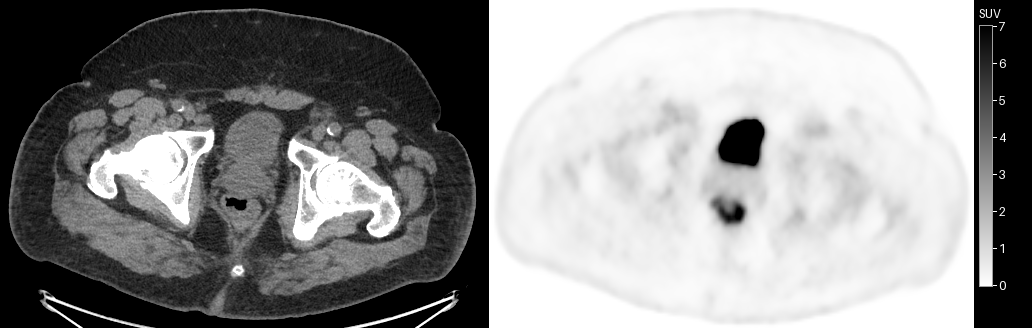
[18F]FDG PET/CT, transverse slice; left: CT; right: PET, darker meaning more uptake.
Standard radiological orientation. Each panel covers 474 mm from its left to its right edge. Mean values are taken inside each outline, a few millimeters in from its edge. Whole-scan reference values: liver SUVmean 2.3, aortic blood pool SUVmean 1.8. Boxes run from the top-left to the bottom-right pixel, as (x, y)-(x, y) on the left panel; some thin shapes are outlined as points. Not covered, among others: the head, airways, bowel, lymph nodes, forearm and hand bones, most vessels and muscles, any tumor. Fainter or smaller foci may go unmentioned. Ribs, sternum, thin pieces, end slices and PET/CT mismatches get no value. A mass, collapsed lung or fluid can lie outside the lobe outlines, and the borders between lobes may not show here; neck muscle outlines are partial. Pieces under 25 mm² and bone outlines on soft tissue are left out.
The slice passes through the pelvis.
Structures:
Bladder: (223, 111)-(281, 168); peak above the display maximum of SUV 7
Left femoral artery: (326, 123)-(340, 136)
Right external iliac or femoral artery: (172, 100)-(183, 111)
Left external iliac or femoral vein: (312, 126)-(325, 140)
Right external iliac or femoral vein: (183, 106)-(195, 120)
Left gluteus maximus: (260, 228)-(421, 294); mean SUV 0.4
Right gluteus maximus: (58, 190)-(201, 277); mean SUV 0.5
Right gluteus medius: (66, 148)-(89, 178); mean SUV 1.0
Left iliopsoas muscle: (342, 130)-(373, 172); mean SUV 0.6
Right iliopsoas muscle: (132, 98)-(167, 126); mean SUV 0.6
Left acetabulum, superior pubic ramus and ischium: (289, 140)-(342, 240); mean SUV 1.1
Right acetabulum, superior pubic ramus and ischium: outline (170, 131) (212, 133) (210, 147) (194, 165) (185, 224) (143, 186) (147, 182) (172, 181) (185, 167) (185, 151) (164, 135); mean SUV 1.0
Coccyx or lowest sacrum: (232, 266)-(243, 275)
Left femur: (316, 161)-(399, 236); mean SUV 0.8
Right femur: (90, 134)-(182, 198); mean SUV 0.6
Further areas of uptake in the abdomen or pelvis: (225, 199)-(255, 223); peak above the display maximum of SUV 7.